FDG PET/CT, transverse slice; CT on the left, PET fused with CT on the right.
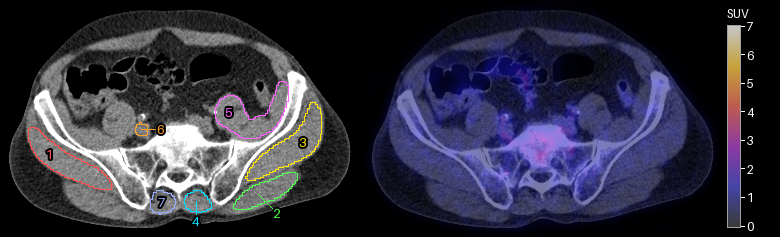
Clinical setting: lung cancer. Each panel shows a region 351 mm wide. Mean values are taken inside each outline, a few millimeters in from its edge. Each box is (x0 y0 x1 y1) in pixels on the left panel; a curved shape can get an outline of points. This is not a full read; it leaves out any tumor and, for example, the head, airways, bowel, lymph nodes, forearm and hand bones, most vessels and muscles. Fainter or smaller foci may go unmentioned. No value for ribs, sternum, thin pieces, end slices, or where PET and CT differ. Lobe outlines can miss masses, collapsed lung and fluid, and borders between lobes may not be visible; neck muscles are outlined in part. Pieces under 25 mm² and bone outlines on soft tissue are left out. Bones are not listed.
Pelvis.
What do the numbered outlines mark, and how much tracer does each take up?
1: right gluteus medius, SUVmean 0.8
2: left gluteus maximus, SUVmean 0.5
3: left gluteus medius, SUVmean 0.8
4: left deep back muscles, SUVmean 0.6
5: left iliopsoas, SUVmean 0.8
6: right iliac vein
7: right deep back muscles, SUVmean 0.6
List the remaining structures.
Left iliac artery: (208 107 214 114)
Right iliac artery: (138 113 144 121)
Left iliac vein: (188 115 214 134); SUVmean 1.5
Right gluteus maximus: (61 182 127 217); SUVmean 0.6
Right iliopsoas: (58 102 135 147); SUVmean 0.7